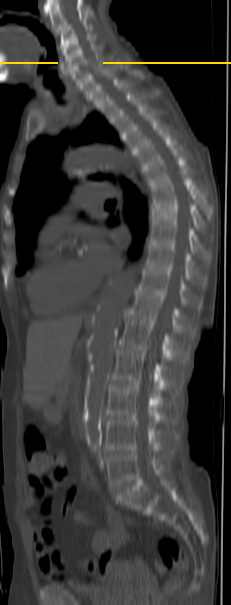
The yellow line on this side view shows where the following axial slice lies.
The line runs through the body of C5.
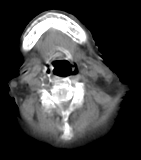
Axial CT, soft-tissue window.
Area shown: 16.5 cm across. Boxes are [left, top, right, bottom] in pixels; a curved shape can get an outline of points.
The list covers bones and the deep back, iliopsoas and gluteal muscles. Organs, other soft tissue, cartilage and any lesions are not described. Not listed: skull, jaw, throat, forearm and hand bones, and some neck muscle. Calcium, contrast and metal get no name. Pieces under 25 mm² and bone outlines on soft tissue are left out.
C5 vertebra: [51, 81, 83, 97] and [40, 90, 47, 100]. Part of C6 at [42, 88, 83, 123]. The left deep back muscles (part) are at [72, 113, 89, 130]. Right deep back muscles (part) at [42, 118, 57, 131].